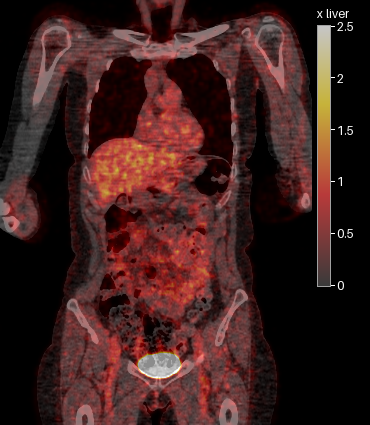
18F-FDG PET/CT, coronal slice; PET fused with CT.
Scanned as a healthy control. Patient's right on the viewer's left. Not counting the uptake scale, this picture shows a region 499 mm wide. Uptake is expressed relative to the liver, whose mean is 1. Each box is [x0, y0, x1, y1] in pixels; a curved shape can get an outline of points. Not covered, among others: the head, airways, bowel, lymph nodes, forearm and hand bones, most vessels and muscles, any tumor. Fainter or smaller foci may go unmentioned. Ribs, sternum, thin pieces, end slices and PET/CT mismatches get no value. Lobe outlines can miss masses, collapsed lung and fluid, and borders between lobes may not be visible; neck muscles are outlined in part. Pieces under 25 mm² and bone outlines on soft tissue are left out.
The plane lies in the front part of the trunk.
[{"structure": "urinary bladder", "location": "[148, 368, 169, 376]", "uptake": "peak over 2.5 x liver, where the scale ends"}, {"structure": "liver", "location": "[89, 139, 183, 213]", "uptake": "here 1.0 times the whole liver's mean"}, {"structure": "left lower lobe", "location": "[200, 114, 232, 162]", "uptake": "mean uptake 0.1 times the liver's"}, {"structure": "right lower lobe", "location": "[88, 129, 120, 156]"}, {"structure": "right middle lobe", "location": "[89, 98, 141, 138]", "uptake": "mean uptake 0.2 times the liver's"}, {"structure": "left upper lobe", "location": "[166, 56, 229, 137]", "uptake": "mean uptake 0.1 times the liver's"}, {"structure": "right upper lobe", "location": "[94, 59, 150, 102]", "uptake": "mean uptake 0.2 times the liver's"}, {"structure": "pancreas", "location": "[164, 180, 167, 184]"}, {"structure": "stomach", "location": "[133, 155, 206, 203]", "uptake": "mean uptake 0.5 times the liver's"}, {"structure": "myocardium", "location": "outline 176,110 192,114 203,127 203,144 198,150 182,150 169,135 169,114", "uptake": "mean uptake 0.6 times the liver's"}, {"structure": "right atrium", "location": "[134, 100, 154, 137]", "uptake": "mean uptake 0.6 times the liver's"}, {"structure": "left ventricle", "location": "[175, 117, 199, 148]", "uptake": "mean uptake 0.8 times the liver's"}, {"structure": "right ventricle", "location": "[146, 92, 180, 150]", "uptake": "mean uptake 0.7 times the liver's"}, {"structure": "aorta", "location": "[144, 70, 157, 96] and [155, 101, 162, 107]", "uptake": "mean uptake 0.4 times the liver's"}, {"structure": "left external iliac artery", "location": "[194, 331, 199, 338]"}, {"structure": "right external iliac or femoral artery", "location": "[112, 334, 115, 343]"}, {"structure": "left external iliac or femoral vein", "location": "[191, 336, 196, 351]"}, {"structure": "right external iliac or femoral vein", "location": "[115, 341, 120, 360]"}, {"structure": "pulmonary artery", "location": "[163, 79, 181, 99]", "uptake": "mean uptake 0.7 times the liver's"}, {"structure": "left gluteus medius", "location": "[233, 308, 248, 348]", "uptake": "mean uptake 0.3 times the liver's"}, {"structure": "left gluteus minimus", "location": "[227, 312, 239, 351]", "uptake": "mean uptake 0.3 times the liver's"}, {"structure": "right gluteus minimus", "location": "[72, 318, 75, 323]"}, {"structure": "left iliopsoas", "location": "outline 230,299 231,307 213,336 215,354 223,359 224,362 222,377 214,386 209,362 197,346 197,336 207,322 213,321 218,316", "uptake": "mean uptake 0.3 times the liver's"}, {"structure": "right iliopsoas", "location": "[87, 318, 111, 377]", "uptake": "mean uptake 0.3 times the liver's"}, {"structure": "left ilium", "location": "outline 237,289 243,290 246,299 232,312 221,343 216,345 214,341 216,340 219,325 229,313", "uptake": "mean uptake 0.3 times the liver's"}, {"structure": "left pubic bone", "location": "outline 186,359 193,362 189,371 169,381 162,389 158,387 158,378 170,374", "uptake": "mean uptake 0.4 times the liver's"}, {"structure": "left acetabulum and superior pubic ramus", "location": "[197, 356, 201, 361]"}, {"structure": "right ilium", "location": "outline 69,299 76,300 79,311 95,334 95,342 87,328 82,326 73,312 66,307", "uptake": "mean uptake 0.2 times the liver's"}, {"structure": "right pubic bone", "location": "outline 129,362 132,362 136,368 145,374 156,378 156,387 150,387 145,381 131,374 127,368", "uptake": "mean uptake 0.4 times the liver's"}, {"structure": "left clavicle", "location": "[173, 25, 226, 49]", "uptake": "mean uptake 0.2 times the liver's"}, {"structure": "right clavicle", "location": "[114, 29, 148, 46]", "uptake": "mean uptake 0.2 times the liver's"}, {"structure": "left femur", "location": "[219, 397, 237, 424]", "uptake": "mean uptake 0.2 times the liver's"}, {"structure": "right femur", "location": "[76, 404, 92, 424]", "uptake": "mean uptake 0.3 times the liver's"}, {"structure": "left humerus", "location": "[255, 23, 283, 88] and [302, 193, 309, 207]", "uptake": "mean uptake 0.2 times the liver's"}, {"structure": "right humerus", "location": "[33, 25, 70, 106] and [0, 198, 1, 206]", "uptake": "mean uptake 0.3 times the liver's"}, {"structure": "left scapula", "location": "[242, 28, 249, 37] and [263, 16, 272, 24]"}, {"structure": "sternum", "location": "[143, 42, 176, 58]"}, {"structure": "right ribs", "location": "[107, 60, 111, 68] and [96, 81, 98, 91] and [87, 100, 91, 112] and [85, 125, 88, 134] and [84, 144, 87, 153] and [83, 167, 90, 182]"}, {"structure": "left ribs", "location": "[213, 60, 217, 69] and [226, 79, 229, 88] and [230, 100, 232, 110] and [230, 123, 234, 135] and [232, 144, 236, 154] and [230, 164, 235, 178] and [218, 191, 229, 204]"}]
On PET there is increased uptake at [138, 353, 179, 377], in or next to the urinary bladder (peak over 2.5 x liver, where the scale ends). The bladder's area of uptake on PET is larger than its outline on the CT.